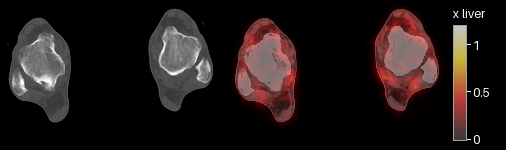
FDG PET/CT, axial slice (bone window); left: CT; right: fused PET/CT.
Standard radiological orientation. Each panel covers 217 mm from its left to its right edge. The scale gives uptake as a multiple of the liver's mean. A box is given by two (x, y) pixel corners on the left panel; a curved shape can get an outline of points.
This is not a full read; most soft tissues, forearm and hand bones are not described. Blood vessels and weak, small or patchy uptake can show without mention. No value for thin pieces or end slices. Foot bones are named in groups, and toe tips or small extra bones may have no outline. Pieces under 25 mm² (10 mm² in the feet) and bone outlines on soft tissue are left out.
Ankle or foot level.
[{"structure": "left fibula", "location": "(195, 58)-(211, 81)", "uptake": "mean uptake 0.1 times the liver's"}, {"structure": "right fibula", "location": "(11, 69)-(27, 94)", "uptake": "mean uptake 0.1 times the liver's"}, {"structure": "left tarsal bones", "location": "(158, 26)-(200, 77)", "uptake": "mean uptake 0.1 times the liver's"}, {"structure": "right tarsal bones", "location": "(19, 33)-(64, 89)", "uptake": "mean uptake 0.1 times the liver's"}]